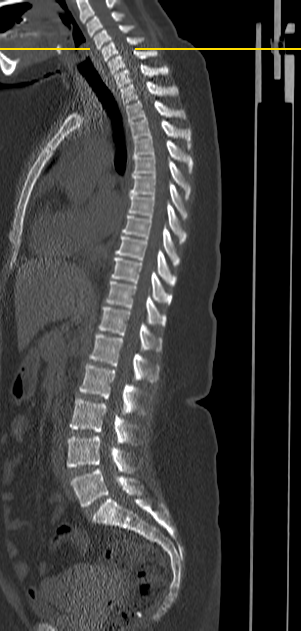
The yellow line on this side view shows where the following axial slice lies.
The slice is at C5.
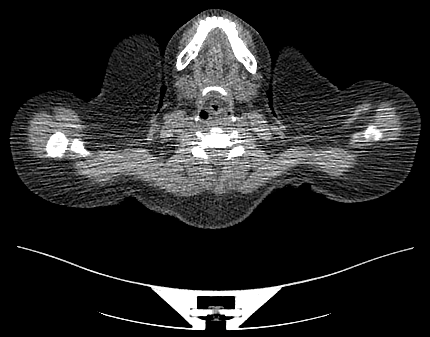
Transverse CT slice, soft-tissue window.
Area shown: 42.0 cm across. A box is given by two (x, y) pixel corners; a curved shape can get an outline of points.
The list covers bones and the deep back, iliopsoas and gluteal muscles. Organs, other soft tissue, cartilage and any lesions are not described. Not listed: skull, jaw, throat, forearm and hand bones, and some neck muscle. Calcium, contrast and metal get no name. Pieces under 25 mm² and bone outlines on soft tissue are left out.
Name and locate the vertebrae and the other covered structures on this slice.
| Structure | Location |
|---|---|
| C5 vertebra | (192, 130)-(239, 146) and (229, 147)-(243, 156) and (192, 149)-(205, 157) |
| right clavicle | (71, 140)-(88, 154) |
| left scapula | (365, 127)-(381, 140) |
| right scapula | (46, 132)-(67, 157) |
| left deep back muscles (part) | (224, 161)-(243, 185) |
| right deep back muscles (part) | (186, 163)-(208, 185) |